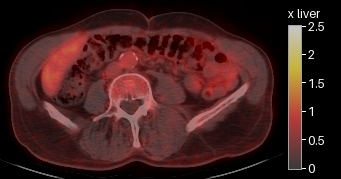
[18F]FDG PET/CT, transverse slice; fused image.
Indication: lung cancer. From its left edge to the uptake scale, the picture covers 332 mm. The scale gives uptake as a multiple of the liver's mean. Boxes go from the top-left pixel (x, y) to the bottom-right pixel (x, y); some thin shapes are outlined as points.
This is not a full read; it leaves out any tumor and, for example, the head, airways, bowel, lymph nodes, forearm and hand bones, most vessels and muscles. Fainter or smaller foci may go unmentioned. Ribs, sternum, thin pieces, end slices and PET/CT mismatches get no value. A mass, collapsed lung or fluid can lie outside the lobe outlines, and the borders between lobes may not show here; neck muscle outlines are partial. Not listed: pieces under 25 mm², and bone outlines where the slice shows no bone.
Lower abdomen, at the iliac crests.
Liver, (41, 37) to (85, 96), mean uptake on this slice 0.9 times the whole liver's mean. Aorta (119, 52) to (136, 66): mean uptake 0.8 times the liver's. The inferior vena cava is at (105, 62) to (121, 77). The left deep back muscles are at (141, 113) to (185, 157), mean uptake 0.3 times the liver's. Right deep back muscles, (80, 124) to (130, 159), mean uptake 0.2 times the liver's. Left psoas (156, 74) to (182, 103): mean uptake 0.3 times the liver's. The right psoas is at (84, 81) to (105, 112), mean uptake 0.2 times the liver's. The left ilium is at outline (245, 84) (246, 90) (235, 101) (193, 129) (187, 129) (188, 123) (194, 117) (217, 106). Right ilium at outline (46, 103) (68, 119) (75, 127) (68, 127) (52, 117) (45, 107). Vertebra outline (124, 74) (142, 76) (148, 82) (151, 96) (156, 103) (136, 120) (138, 147) (133, 144) (133, 131) (127, 118) (111, 115) (93, 120) (107, 110) (110, 104) (109, 87) (115, 78): mean uptake 0.7 times the liver's.